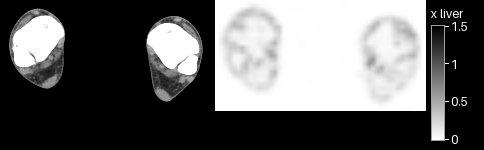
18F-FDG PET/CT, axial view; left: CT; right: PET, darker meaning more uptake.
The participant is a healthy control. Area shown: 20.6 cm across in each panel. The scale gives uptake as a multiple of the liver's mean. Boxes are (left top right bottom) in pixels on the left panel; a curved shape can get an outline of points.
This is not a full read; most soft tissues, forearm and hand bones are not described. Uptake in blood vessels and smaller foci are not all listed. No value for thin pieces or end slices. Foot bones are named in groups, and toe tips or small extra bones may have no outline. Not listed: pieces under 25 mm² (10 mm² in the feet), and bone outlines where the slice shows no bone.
The slice passes through the ankles or feet.
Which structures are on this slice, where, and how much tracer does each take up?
[{"structure": "left fibula", "location": "(177 55 197 74)", "uptake": "mean uptake 0.1 times the liver's"}, {"structure": "right fibula", "location": "(13 46 35 66)", "uptake": "mean uptake 0.1 times the liver's"}, {"structure": "left tibia", "location": "(147 23 198 68)", "uptake": "mean uptake 0.1 times the liver's"}, {"structure": "right tibia", "location": "(13 16 63 61)", "uptake": "mean uptake 0.1 times the liver's"}]